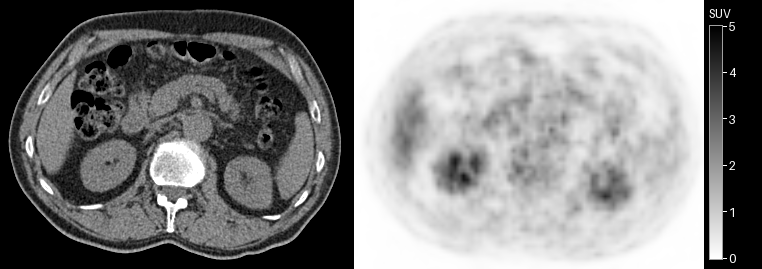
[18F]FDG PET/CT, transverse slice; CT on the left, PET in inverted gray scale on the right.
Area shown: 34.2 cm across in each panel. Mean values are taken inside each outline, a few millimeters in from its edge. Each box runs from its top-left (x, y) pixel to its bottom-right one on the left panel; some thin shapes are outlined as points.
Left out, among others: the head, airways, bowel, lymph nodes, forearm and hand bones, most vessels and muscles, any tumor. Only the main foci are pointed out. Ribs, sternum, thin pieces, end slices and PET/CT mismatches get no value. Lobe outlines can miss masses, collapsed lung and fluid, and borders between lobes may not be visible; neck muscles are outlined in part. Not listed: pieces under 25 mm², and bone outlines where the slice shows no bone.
Abdomen.
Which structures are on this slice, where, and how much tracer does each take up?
Left adrenal gland: (220, 121) to (233, 128). Left kidney (225, 156) to (271, 208): SUVmean 2.4. The right kidney is at (80, 139) to (134, 191), SUVmean 2.8. The liver is at (37, 73) to (74, 172), SUVmean 2.2. The pancreas is at (145, 75) to (237, 118), SUVmean 1.6. Spleen: (277, 112) to (313, 197). Aorta (183, 113) to (213, 140): SUVmean 1.8. The inferior vena cava is at (151, 121) to (160, 126). Portal and splenic vein: (181, 87) to (213, 102). The left deep back muscles are at (178, 209) to (259, 245), SUVmean 0.8. Right deep back muscles, (78, 204) to (164, 237), SUVmean 0.9. The left psoas is at (206, 173) to (214, 194). Right psoas: (137, 167) to (145, 185). Vertebra, (149, 143) to (204, 186) and outline (158, 196) (165, 196) (172, 204) (176, 203) (178, 199) (184, 199) (187, 203) (184, 208) (178, 208) (174, 213) (173, 231) (168, 231) (168, 210) (158, 203), SUVmean 2.0. The right ribs are at (38, 84) to (50, 103) and (26, 136) to (33, 155) and (40, 179) to (51, 192) and (80, 204) to (100, 208). The left ribs are at (311, 101) to (319, 120) and (317, 152) to (324, 169) and (295, 190) to (307, 205) and (265, 215) to (279, 219).
Increased uptake in or close to the right kidney lies at (98, 158) to (103, 167) and (107, 174) to (114, 181); highest among them: peak SUV 4.6 in this picture.